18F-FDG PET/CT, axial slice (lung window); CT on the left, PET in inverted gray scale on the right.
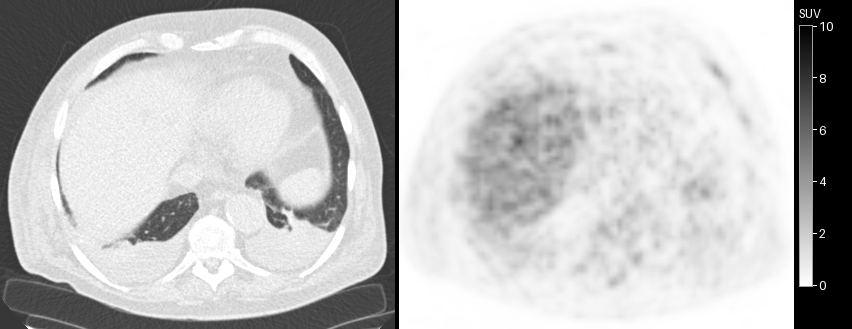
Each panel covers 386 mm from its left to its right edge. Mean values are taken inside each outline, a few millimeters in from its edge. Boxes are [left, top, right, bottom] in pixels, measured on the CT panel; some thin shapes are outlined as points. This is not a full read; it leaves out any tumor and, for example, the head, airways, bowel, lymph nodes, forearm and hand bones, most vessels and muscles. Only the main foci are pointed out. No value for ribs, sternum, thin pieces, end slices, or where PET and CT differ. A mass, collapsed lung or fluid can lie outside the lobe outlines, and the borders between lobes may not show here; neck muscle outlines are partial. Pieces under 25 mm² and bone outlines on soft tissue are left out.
Lower chest and upper abdomen.
On this slice:
- Liver: [62, 73, 190, 231]; SUVmean 3.2 outside the focus
- Left lower lobe: outline 323,87 332,99 348,147 344,214 336,229 329,232 322,221 311,224 295,218 291,210 282,208 288,223 284,226 286,228 276,228 266,218 261,192 246,187 245,182 257,171 267,171 282,199 291,205 310,204 321,196 323,198 329,184 329,153 313,101 317,93 323,92; SUVmean 0.6
- Right lower lobe: [125, 193, 198, 243] and [62, 193, 73, 225] and [57, 161, 59, 180]; SUVmean 0.6
- Right middle lobe: outline 134,53 156,55 129,61 105,80 86,87 106,68
- Left upper lobe: outline 289,54 293,54 305,65 306,72 312,79 321,82 322,92 317,92 313,97 300,83 289,63
- Spleen: [282, 168, 321, 200]; SUVmean 2.0
- Myocardium: [229, 90, 293, 169]; SUVmean 1.2
- Right ventricle: [196, 76, 268, 141]; SUVmean 1.2
- Aorta: [225, 195, 265, 234]; SUVmean 1.6
- Inferior vena cava: [172, 162, 202, 186]; SUVmean 1.2
- Left deep back muscles: [220, 276, 271, 298]; SUVmean 0.5
- Right deep back muscles: [154, 278, 210, 300]; SUVmean 0.6
- Sternum: [193, 42, 218, 49]
- Vertebrae (parts of two levels): [191, 216, 225, 234] and [205, 253, 227, 257] and [220, 261, 231, 271] and [194, 264, 205, 271] and outline 229,268 233,268 233,272 222,278 216,284 215,289 204,278 192,272 198,270 208,275 218,275
- Right ribs: [92, 60, 108, 75] and [54, 104, 67, 138] and [51, 176, 59, 207] and outline 72,247 78,248 81,254 111,284 127,288 127,291 112,286 92,274 75,255 and [162, 253, 192, 281]
- Left ribs: [303, 54, 324, 81] and [340, 107, 350, 134] and [348, 162, 355, 189] and outline 342,227 341,238 330,255 313,271 300,277 303,272 307,272 322,257 339,228 and [232, 250, 268, 275]
Focal uptake in the liver, at [115, 135, 126, 147]: peak SUV 6.6 in this picture.